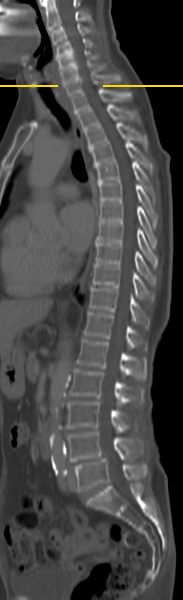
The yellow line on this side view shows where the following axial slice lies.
The line runs through the body of C7.
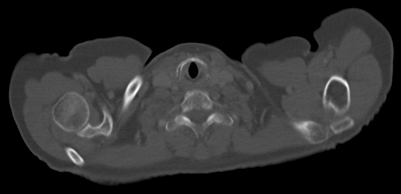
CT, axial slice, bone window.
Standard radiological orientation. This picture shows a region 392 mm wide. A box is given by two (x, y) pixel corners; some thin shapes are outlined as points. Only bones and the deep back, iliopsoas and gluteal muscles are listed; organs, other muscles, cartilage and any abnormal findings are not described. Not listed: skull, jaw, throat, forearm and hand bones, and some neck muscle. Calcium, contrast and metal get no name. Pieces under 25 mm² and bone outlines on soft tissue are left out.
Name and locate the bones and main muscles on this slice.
C7 at (180, 91)-(212, 111) and (180, 117)-(215, 136). The part of T1 is at (210, 112)-(232, 125) and (165, 116)-(187, 130). Left clavicle: (290, 118)-(324, 141). Right clavicle: (122, 75)-(142, 113). The left humerus is at (322, 74)-(350, 119). Right humerus at (52, 92)-(89, 133). Left scapula: (329, 116)-(353, 133). Right scapula: (75, 108)-(112, 137) and (64, 147)-(83, 165). The left paraspinal muscles are at (205, 126)-(227, 150). The right paraspinal muscles are at (170, 129)-(193, 150).